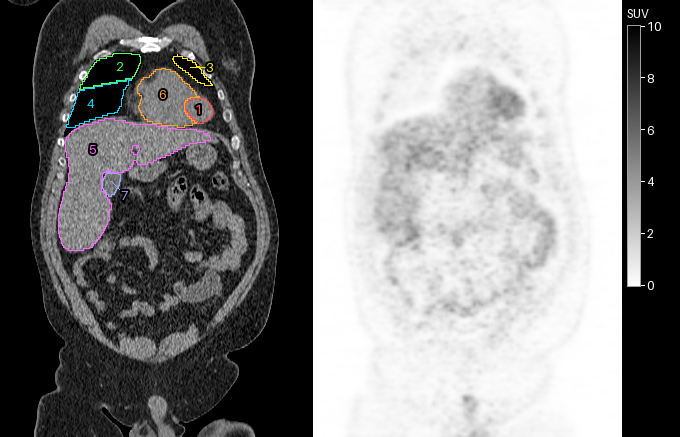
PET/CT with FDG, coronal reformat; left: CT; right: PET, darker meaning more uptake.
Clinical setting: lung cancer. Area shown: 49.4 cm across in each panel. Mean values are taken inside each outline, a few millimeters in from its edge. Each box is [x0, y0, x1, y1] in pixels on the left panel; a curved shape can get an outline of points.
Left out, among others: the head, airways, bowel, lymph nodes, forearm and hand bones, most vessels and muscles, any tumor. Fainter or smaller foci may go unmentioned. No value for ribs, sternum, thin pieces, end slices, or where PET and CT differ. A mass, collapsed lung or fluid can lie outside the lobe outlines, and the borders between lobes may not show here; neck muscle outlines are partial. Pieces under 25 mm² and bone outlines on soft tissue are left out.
The plane lies in the front part of the trunk.
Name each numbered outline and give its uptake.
1: heart muscle, mean SUV 3.7
2: upper lobe of the right lung, mean SUV 0.5
3: upper lobe of the left lung, mean SUV 0.4
4: middle lobe of the right lung, mean SUV 0.4
5: liver, mean SUV 2.5 away from the focus
6: right ventricle, mean SUV 2.4
7: gallbladder, mean SUV 1.3
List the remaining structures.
Lower lobe of the right lung: [65, 128, 72, 134]
Stomach with its contents: [185, 143, 215, 170] and [132, 161, 165, 181]; mean SUV 2.3
Portal or splenic vein: [133, 146, 137, 149]
Sternum: [140, 36, 159, 52]
Right ribs: [94, 51, 106, 59] and [79, 71, 85, 80] and [69, 94, 75, 100] and [63, 114, 67, 121] and [57, 139, 62, 145] and [58, 156, 65, 164]
Left ribs: [204, 69, 210, 78] and [218, 90, 223, 98] and [223, 109, 232, 119] and [232, 137, 238, 145]
A focus of increased uptake lies in the liver, at [94, 227, 104, 239]; SUV up to 4.6 here.